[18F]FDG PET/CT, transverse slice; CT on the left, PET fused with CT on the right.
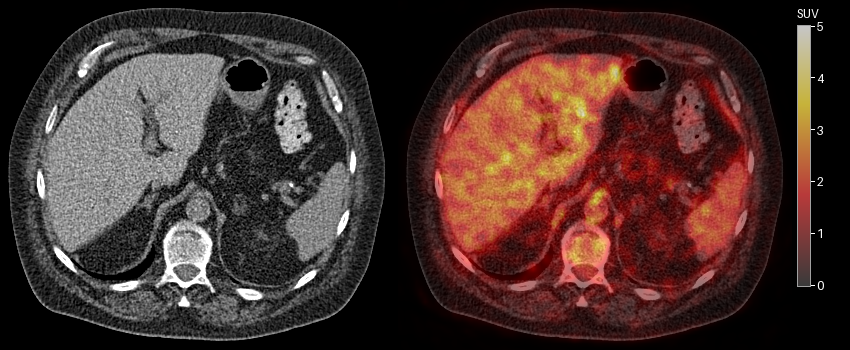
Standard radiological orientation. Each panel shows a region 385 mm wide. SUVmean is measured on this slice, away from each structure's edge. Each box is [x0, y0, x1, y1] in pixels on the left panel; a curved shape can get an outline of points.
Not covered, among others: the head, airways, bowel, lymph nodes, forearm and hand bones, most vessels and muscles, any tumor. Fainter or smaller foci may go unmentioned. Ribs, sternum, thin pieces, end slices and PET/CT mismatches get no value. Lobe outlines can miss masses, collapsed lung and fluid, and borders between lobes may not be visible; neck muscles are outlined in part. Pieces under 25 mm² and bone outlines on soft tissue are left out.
Abdomen.
[{"structure": "left adrenal gland", "location": "[231, 198, 244, 213]"}, {"structure": "right adrenal gland", "location": "[138, 192, 158, 211]"}, {"structure": "left kidney", "location": "[256, 229, 267, 240]"}, {"structure": "liver", "location": "[45, 53, 224, 251]", "uptake": "SUVmean 2.4"}, {"structure": "right lower lobe", "location": "[119, 252, 153, 277]"}, {"structure": "pancreas", "location": "[274, 183, 284, 185]"}, {"structure": "spleen", "location": "[285, 163, 344, 260]", "uptake": "SUVmean 2.0, below the liver"}, {"structure": "stomach", "location": "[218, 57, 269, 109]", "uptake": "SUVmean 0.5; in or next to it: peak SUV 4.5 in this picture"}, {"structure": "aorta", "location": "[185, 197, 210, 220]", "uptake": "SUVmean 2.2, similar to the liver"}, {"structure": "inferior vena cava", "location": "[151, 175, 172, 188]"}, {"structure": "portal and splenic vein", "location": "[144, 134, 157, 151] and [279, 189, 295, 206]"}, {"structure": "left deep back muscles", "location": "[191, 289, 250, 322]", "uptake": "SUVmean 0.6"}, {"structure": "right deep back muscles", "location": "[110, 287, 177, 316]", "uptake": "SUVmean 0.7"}, {"structure": "vertebrae (parts of two levels)", "location": "[158, 230, 213, 291] and [179, 297, 187, 305]", "uptake": "SUVmean 2.5"}, {"structure": "right ribs", "location": "[47, 104, 56, 131] and [37, 169, 43, 196] and [53, 246, 75, 271] and [110, 281, 137, 290]"}, {"structure": "left ribs", "location": "[350, 150, 355, 171] and [338, 210, 349, 233] and [296, 271, 317, 286] and [237, 289, 263, 299]"}]